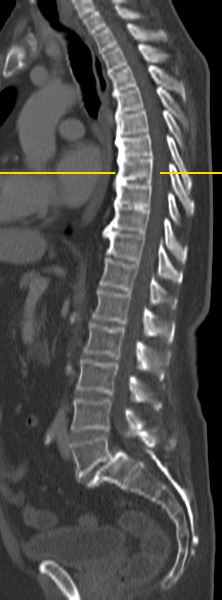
The yellow line on this side view shows where the following axial slice lies.
The line crosses the T8 vertebral body.
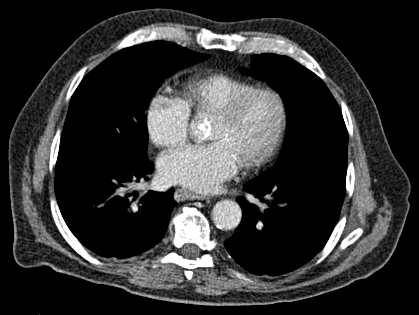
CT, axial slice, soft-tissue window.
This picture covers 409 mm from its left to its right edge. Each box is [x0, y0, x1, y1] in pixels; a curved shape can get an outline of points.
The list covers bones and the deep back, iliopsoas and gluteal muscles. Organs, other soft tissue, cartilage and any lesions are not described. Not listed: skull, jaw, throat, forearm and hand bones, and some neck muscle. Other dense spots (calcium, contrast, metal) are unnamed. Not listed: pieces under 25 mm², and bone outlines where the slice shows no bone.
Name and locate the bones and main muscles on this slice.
| Structure | Location |
|---|---|
| part of T7 | [185, 270, 191, 277] |
| T8 vertebra | [174, 207, 210, 249] and [152, 253, 211, 268] |
| left 5th rib | [308, 59, 324, 79] |
| left 6th rib | [342, 103, 351, 135] |
| left 7th rib | [346, 164, 353, 195] |
| left 8th rib | [317, 218, 344, 263] |
| left 9th rib | [236, 273, 248, 280] |
| right 5th rib | [118, 41, 125, 48] |
| right 6th rib | [66, 69, 83, 100] |
| right 7th rib | [49, 132, 59, 171] |
| right 8th rib | outline 52,201 74,239 100,263 91,262 81,256 66,240 52,214 |
| sternum | [199, 31, 234, 50] |
| left scapula | [341, 229, 361, 247] |
| left deep back muscles | [194, 270, 237, 291] |
| right deep back muscles | [134, 264, 182, 285] |